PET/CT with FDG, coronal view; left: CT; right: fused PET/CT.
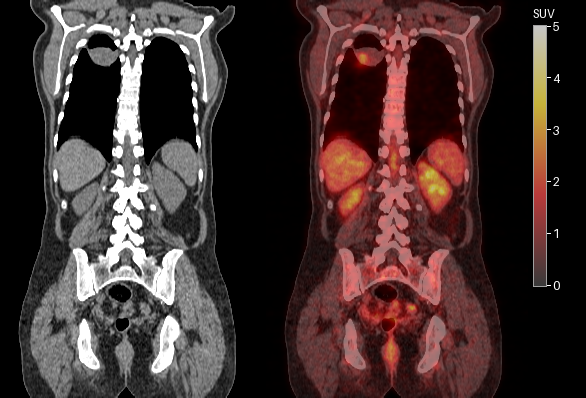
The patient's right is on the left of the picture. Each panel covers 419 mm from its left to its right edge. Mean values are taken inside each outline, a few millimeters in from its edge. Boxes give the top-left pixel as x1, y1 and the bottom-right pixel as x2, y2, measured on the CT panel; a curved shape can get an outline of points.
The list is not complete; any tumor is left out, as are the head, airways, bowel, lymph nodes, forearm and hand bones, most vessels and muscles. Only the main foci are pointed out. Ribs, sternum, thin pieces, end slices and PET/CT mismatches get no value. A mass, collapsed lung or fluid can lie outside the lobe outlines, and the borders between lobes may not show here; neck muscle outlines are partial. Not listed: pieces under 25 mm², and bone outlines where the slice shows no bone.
The plane lies in the back part of the trunk.
[{"structure": "left kidney", "location": "x1=152 y1=161 x2=185 y2=211", "uptake": "SUVmean 2.8"}, {"structure": "right kidney", "location": "x1=72 y1=182 x2=97 y2=213", "uptake": "SUVmean 2.5"}, {"structure": "liver", "location": "x1=56 y1=139 x2=104 y2=190", "uptake": "SUVmean 2.2"}, {"structure": "left lower lobe", "location": "x1=140 y1=39 x2=196 y2=162", "uptake": "SUVmean 0.4"}, {"structure": "right lower lobe", "location": "x1=58 y1=51 x2=120 y2=160", "uptake": "SUVmean 0.5"}, {"structure": "right upper lobe", "location": "x1=88 y1=36 x2=115 y2=50 and x1=83 y1=51 x2=87 y2=59"}, {"structure": "spleen", "location": "x1=161 y1=141 x2=198 y2=185", "uptake": "SUVmean 1.9"}, {"structure": "left deep back muscles", "location": "x1=135 y1=13 x2=151 y2=35 and x1=141 y1=222 x2=153 y2=234", "uptake": "SUVmean 0.8"}, {"structure": "right deep back muscles", "location": "x1=93 y1=208 x2=112 y2=249 and x1=110 y1=13 x2=128 y2=37", "uptake": "SUVmean 0.8"}, {"structure": "left gluteus maximus", "location": "x1=179 y1=298 x2=222 y2=397", "uptake": "SUVmean 0.6"}, {"structure": "right gluteus maximus", "location": "x1=32 y1=283 x2=71 y2=393", "uptake": "SUVmean 0.6"}, {"structure": "left gluteus medius", "location": "x1=176 y1=257 x2=205 y2=333", "uptake": "SUVmean 0.6"}, {"structure": "right gluteus medius", "location": "x1=58 y1=253 x2=75 y2=314", "uptake": "SUVmean 0.7"}, {"structure": "left gluteus minimus", "location": "x1=182 y1=317 x2=188 y2=322"}, {"structure": "left hip bone", "location": "x1=152 y1=315 x2=178 y2=373", "uptake": "SUVmean 0.8"}, {"structure": "left ilium", "location": "x1=155 y1=248 x2=181 y2=303", "uptake": "SUVmean 1.3"}, {"structure": "right ilium", "location": "x1=73 y1=248 x2=93 y2=299", "uptake": "SUVmean 1.3"}, {"structure": "right hip bone", "location": "x1=77 y1=319 x2=98 y2=369", "uptake": "SUVmean 0.9"}, {"structure": "sacrum", "location": "x1=90 y1=253 x2=160 y2=294", "uptake": "SUVmean 1.3"}, {"structure": "left scapula", "location": "outline 209,15 212,20 199,36 206,92 206,100 204,100 202,97 204,79 199,47 192,37 187,37 178,32 196,34 200,31 205,17"}, {"structure": "right scapula", "location": "outline 52,6 59,8 61,18 65,24 79,26 73,31 69,31 64,38 59,60 59,85 57,91 55,91 55,84 64,30 62,24 55,18 51,10", "uptake": "SUVmean 0.7"}, {"structure": "vertebrae (parts of 16 levels)", "location": "x1=131 y1=15 x2=134 y2=22 and x1=129 y1=24 x2=132 y2=33 and x1=113 y1=28 x2=118 y2=37 and x1=144 y1=30 x2=149 y2=35 and x1=123 y1=34 x2=141 y2=42 and x1=135 y1=41 x2=142 y2=50 and x1=119 y1=43 x2=128 y2=50 and x1=123 y1=58 x2=129 y2=70 and x1=133 y1=58 x2=140 y2=70 and x1=121 y1=71 x2=139 y2=85 and x1=119 y1=86 x2=137 y2=100 and x1=118 y1=101 x2=137 y2=114 and x1=118 y1=116 x2=137 y2=129 and x1=117 y1=131 x2=123 y2=142 and x1=130 y1=131 x2=137 y2=144 and x1=117 y1=146 x2=121 y2=157 and x1=133 y1=146 x2=139 y2=155 and x1=111 y1=165 x2=122 y2=175 and x1=133 y1=165 x2=139 y2=174 and outline 118,178 121,190 132,186 135,178 139,178 140,184 146,184 146,189 138,190 135,193 134,206 128,196 121,211 119,191 111,190 and x1=113 y1=199 x2=118 y2=211 and x1=136 y1=199 x2=142 y2=209 and x1=150 y1=205 x2=154 y2=209 and x1=117 y1=207 x2=137 y2=230 and x1=112 y1=216 x2=116 y2=228 and x1=138 y1=218 x2=141 y2=228 and x1=114 y1=225 x2=139 y2=245 and x1=109 y1=235 x2=112 y2=241 and x1=140 y1=237 x2=143 y2=243 and x1=110 y1=240 x2=140 y2=254", "uptake": "SUVmean 1.5"}, {"structure": "right ribs", "location": "x1=88 y1=24 x2=111 y2=31 and x1=76 y1=39 x2=85 y2=48 and x1=115 y1=39 x2=120 y2=48 and x1=70 y1=54 x2=76 y2=65 and x1=119 y1=54 x2=124 y2=63 and x1=121 y1=68 x2=123 y2=74 and x1=66 y1=73 x2=71 y2=83 and x1=63 y1=92 x2=68 y2=104 and x1=58 y1=113 x2=62 y2=123 and x1=113 y1=130 x2=116 y2=136 and x1=54 y1=133 x2=57 y2=145 and x1=112 y1=148 x2=116 y2=155 and x1=54 y1=169 x2=56 y2=181 and x1=62 y1=199 x2=65 y2=207"}, {"structure": "left ribs", "location": "x1=155 y1=28 x2=171 y2=33 and x1=143 y1=39 x2=149 y2=46 and x1=180 y1=45 x2=188 y2=53 and x1=140 y1=53 x2=143 y2=61 and x1=188 y1=64 x2=193 y2=72 and x1=191 y1=83 x2=196 y2=91 and x1=192 y1=98 x2=196 y2=110 and x1=193 y1=115 x2=196 y2=125 and x1=139 y1=131 x2=140 y2=138 and x1=196 y1=135 x2=199 y2=144 and x1=139 y1=148 x2=143 y2=155 and x1=199 y1=169 x2=201 y2=179"}]